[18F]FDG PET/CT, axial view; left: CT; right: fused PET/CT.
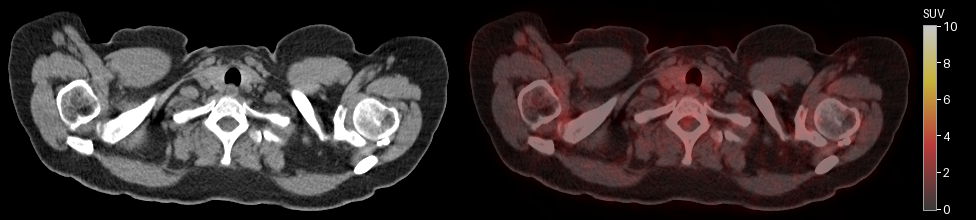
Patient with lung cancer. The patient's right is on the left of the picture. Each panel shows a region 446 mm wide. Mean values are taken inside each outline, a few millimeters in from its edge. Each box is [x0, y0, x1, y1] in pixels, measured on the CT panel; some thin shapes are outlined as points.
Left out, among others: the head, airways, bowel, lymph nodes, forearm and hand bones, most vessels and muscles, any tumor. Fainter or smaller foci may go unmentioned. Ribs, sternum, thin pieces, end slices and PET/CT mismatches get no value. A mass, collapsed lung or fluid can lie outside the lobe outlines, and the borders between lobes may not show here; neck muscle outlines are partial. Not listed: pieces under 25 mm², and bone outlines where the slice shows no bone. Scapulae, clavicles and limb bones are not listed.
The slice passes through the thoracic inlet.
[{"structure": "left deep back muscles", "location": "[233, 137, 259, 164]", "uptake": "SUVmean 1.0"}, {"structure": "right deep back muscles", "location": "[195, 133, 220, 159]", "uptake": "SUVmean 1.0"}, {"structure": "vertebrae (parts of two levels)", "location": "outline 223,99 234,99 242,107 248,122 248,127 235,137 229,148 228,163 223,163 226,155 223,140 203,123 and [250, 131, 260, 139]", "uptake": "SUVmean 1.6"}, {"structure": "right rib", "location": "[173, 104, 210, 123]"}, {"structure": "left ribs", "location": "[246, 107, 259, 115] and [267, 114, 288, 126] and [263, 130, 275, 139]"}]